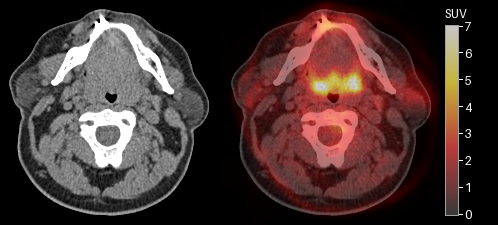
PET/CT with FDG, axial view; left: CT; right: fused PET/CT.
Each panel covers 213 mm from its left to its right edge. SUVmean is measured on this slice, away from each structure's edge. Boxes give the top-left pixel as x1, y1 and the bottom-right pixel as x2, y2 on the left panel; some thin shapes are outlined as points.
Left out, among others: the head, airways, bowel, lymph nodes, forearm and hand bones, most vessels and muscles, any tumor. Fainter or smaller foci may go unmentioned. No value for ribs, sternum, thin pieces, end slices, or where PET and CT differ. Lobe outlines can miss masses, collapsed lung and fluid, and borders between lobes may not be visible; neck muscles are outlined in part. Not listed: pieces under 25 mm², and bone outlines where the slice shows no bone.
Level of the upper cervical spine.
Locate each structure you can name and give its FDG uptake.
[{"structure": "cervical vertebra", "location": "x1=79 y1=109 x2=135 y2=165", "uptake": "SUVmean about 2.4"}]
A focus of increased uptake lies at the level of the upper neck, near the midline, in front of the spine, at x1=86 y1=70 x2=140 y2=95; peak over SUV 7, where the scale ends. There is a focus of increased uptake at the level of the upper neck, over 4 cm in front of the spine (peak SUV 4.0 in this picture), at x1=97 y1=20 x2=115 y2=32.